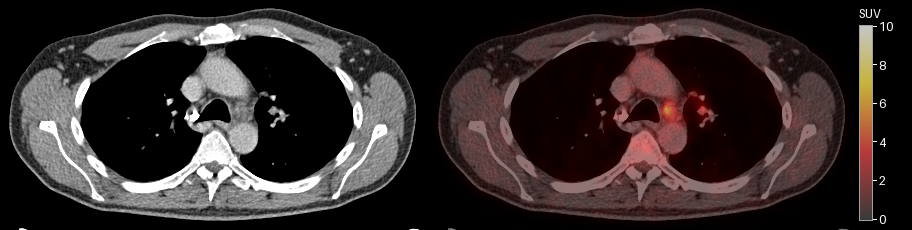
[18F]FDG PET/CT, axial slice; CT on the left, PET fused with CT on the right.
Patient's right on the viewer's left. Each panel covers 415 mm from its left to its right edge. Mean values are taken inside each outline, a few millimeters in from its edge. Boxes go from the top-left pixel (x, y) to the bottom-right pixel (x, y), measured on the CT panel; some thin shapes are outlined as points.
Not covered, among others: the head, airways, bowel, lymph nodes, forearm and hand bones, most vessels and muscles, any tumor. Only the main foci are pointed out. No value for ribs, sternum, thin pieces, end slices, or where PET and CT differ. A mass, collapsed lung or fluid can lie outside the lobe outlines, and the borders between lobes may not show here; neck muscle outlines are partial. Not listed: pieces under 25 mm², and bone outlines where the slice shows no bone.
Chest.
Left lower lobe, (242, 144) to (328, 181), SUVmean 0.6. Right lower lobe at outline (187, 159) (189, 160) (174, 172) (155, 180) (133, 180) (122, 175) (153, 165) (159, 168) (171, 167). Left upper lobe, (227, 36) to (352, 160), SUVmean 0.4. The right upper lobe is at (82, 42) to (203, 173), SUVmean 0.4. Aorta (202, 57) to (246, 96) and (228, 122) to (258, 153): SUVmean 1.6. The left deep back muscles are at (216, 184) to (257, 204), SUVmean 1.0. Right deep back muscles (172, 182) to (206, 204): SUVmean 0.7. The left scapula is at outline (379, 124) (385, 126) (386, 132) (371, 144) (363, 160) (346, 177) (338, 196) (334, 197) (347, 171) (365, 153) (373, 130). The right scapula is at outline (43, 121) (52, 121) (55, 124) (63, 151) (85, 173) (101, 199) (92, 196) (89, 182) (63, 155) (54, 135) (40, 127). Sternum at (199, 25) to (237, 44). Vertebrae (parts of two levels) (196, 131) to (232, 163) and (198, 167) to (211, 176) and (219, 167) to (231, 175) and (198, 173) to (206, 178) and (207, 174) to (229, 200) and (233, 177) to (249, 189): SUVmean 2.5. Right ribs: (125, 33) to (163, 56) and (76, 79) to (89, 106) and (71, 117) to (83, 144) and (88, 156) to (106, 175) and outline (194, 157) (198, 161) (197, 167) (175, 186) (147, 192) (136, 192) (124, 186) (163, 180) (185, 168). Left ribs: (272, 30) to (292, 41) and (336, 68) to (352, 89) and (353, 104) to (361, 127) and (335, 144) to (352, 166) and outline (234, 157) (248, 172) (274, 184) (291, 184) (312, 177) (318, 180) (308, 189) (298, 192) (258, 189) (233, 170) (230, 163).
A focus of increased uptake lies in the chest, left of the midline, next to the aorta, at (233, 102) to (248, 117); peak SUV 5.3 in this picture. A focus of increased uptake lies in the chest, left of the midline, at (271, 106) to (275, 112); peak SUV 3.4 in this picture.